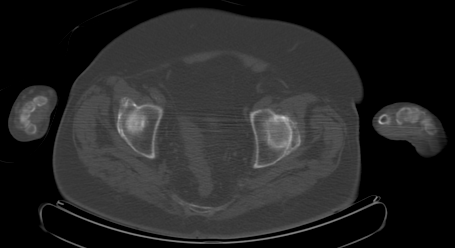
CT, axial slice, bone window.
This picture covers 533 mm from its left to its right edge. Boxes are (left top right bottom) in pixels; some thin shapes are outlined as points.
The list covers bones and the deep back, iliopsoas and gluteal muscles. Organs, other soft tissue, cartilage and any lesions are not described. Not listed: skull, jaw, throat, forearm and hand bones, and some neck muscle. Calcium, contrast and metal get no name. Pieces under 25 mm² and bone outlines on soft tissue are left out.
Pelvis.
| Structure | Location |
|---|---|
| left ilium and acetabulum | (250 109 300 167) |
| right ilium and acetabulum | (116 97 161 158) |
| coccyx or lowest sacrum | outline 173,196 186,203 200,207 216,208 223,205 225,207 210,214 192,210 187,211 184,206 173,199 |
| left gluteus maximus | outline 326,167 331,169 326,176 296,194 249,212 227,214 239,200 253,192 286,177 |
| right gluteus maximus | outline 85,154 123,165 155,186 174,208 167,210 115,189 88,170 83,160 |
| left gluteus medius | (296 122 340 169) |
| right gluteus medius | (73 101 107 155) |
| left gluteus minimus | outline 313,116 321,119 314,143 303,155 281,165 304,141 |
| right gluteus minimus | outline 101,96 107,101 110,120 127,149 117,145 99,121 98,99 |
| left iliopsoas | (272 95 308 112) |
| right iliopsoas | (114 81 151 104) |